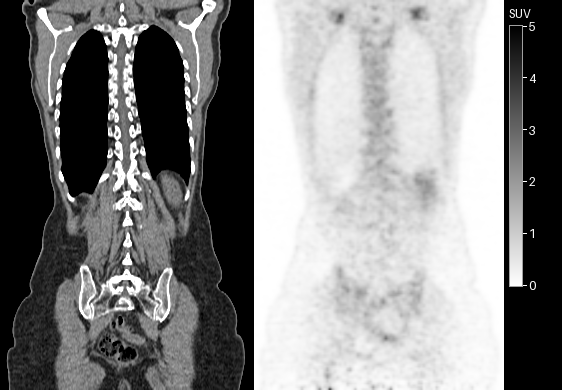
PET/CT with FDG, coronal view; CT on the left, PET in inverted gray scale on the right.
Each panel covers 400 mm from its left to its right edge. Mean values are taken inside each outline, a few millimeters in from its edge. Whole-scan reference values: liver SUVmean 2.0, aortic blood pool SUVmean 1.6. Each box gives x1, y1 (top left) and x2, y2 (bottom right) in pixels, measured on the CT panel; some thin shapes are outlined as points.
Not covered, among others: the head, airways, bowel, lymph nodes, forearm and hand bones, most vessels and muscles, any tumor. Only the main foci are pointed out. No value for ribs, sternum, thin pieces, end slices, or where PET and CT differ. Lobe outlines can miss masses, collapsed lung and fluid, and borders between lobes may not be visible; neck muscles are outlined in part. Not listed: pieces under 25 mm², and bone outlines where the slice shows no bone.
The plane lies in the back part of the trunk.
[{"structure": "left kidney", "location": "x1=161 y1=176 x2=182 y2=205"}, {"structure": "left lower lobe", "location": "x1=133 y1=64 x2=189 y2=181", "uptake": "SUVmean about 0.5, well below the liver"}, {"structure": "right lower lobe", "location": "x1=59 y1=66 x2=107 y2=194", "uptake": "SUVmean about 0.4, well below the liver"}, {"structure": "left upper lobe", "location": "x1=134 y1=26 x2=182 y2=74", "uptake": "SUVmean about 0.4, well below the liver"}, {"structure": "right upper lobe", "location": "x1=64 y1=30 x2=107 y2=76", "uptake": "SUVmean about 0.5, well below the liver"}, {"structure": "left deep back muscles", "location": "x1=133 y1=187 x2=165 y2=275 and x1=125 y1=0 x2=140 y2=23", "uptake": "SUVmean about 0.7"}, {"structure": "right deep back muscles", "location": "x1=86 y1=195 x2=123 y2=278 and x1=101 y1=0 x2=118 y2=27", "uptake": "SUVmean about 0.7"}, {"structure": "left gluteus maximus", "location": "x1=148 y1=285 x2=195 y2=389", "uptake": "SUVmean about 0.5"}, {"structure": "right gluteus maximus", "location": "x1=56 y1=279 x2=102 y2=389", "uptake": "SUVmean about 0.5"}, {"structure": "left gluteus medius", "location": "x1=171 y1=276 x2=180 y2=303", "uptake": "SUVmean about 0.5"}, {"structure": "right gluteus medius", "location": "x1=73 y1=274 x2=80 y2=291"}, {"structure": "left ilium", "location": "x1=153 y1=268 x2=171 y2=321", "uptake": "SUVmean about 1.2"}, {"structure": "right ilium", "location": "x1=79 y1=264 x2=95 y2=318", "uptake": "SUVmean about 1.3"}, {"structure": "sacrum", "location": "x1=90 y1=281 x2=122 y2=318 and x1=127 y1=285 x2=157 y2=320 and x1=114 y1=298 x2=133 y2=308", "uptake": "SUVmean about 1.2"}, {"structure": "left scapula", "location": "outline 204,0 212,0 214,8 204,13 194,32 198,52 198,91 196,102 193,102 193,97 197,91 196,49 191,32 187,27 180,25 180,22 183,24 192,22 202,12 202,2", "uptake": "SUVmean about 0.8"}, {"structure": "right scapula", "location": "outline 42,7 43,9 45,9 45,14 47,15 47,18 52,27 56,30 63,30 64,28 67,28 69,24 71,26 71,29 69,31 62,31 56,36 55,39 55,48 50,60 49,75 49,91 52,101 51,104 49,104 48,95 48,69 51,52 54,48 54,36 49,28 41,20 37,12 38,9 41,9", "uptake": "SUVmean about 0.9"}, {"structure": "vertebrae (parts of 17 levels)", "location": "x1=119 y1=4 x2=123 y2=10 and x1=119 y1=17 x2=125 y2=25 and x1=103 y1=24 x2=139 y2=36 and x1=112 y1=37 x2=118 y2=46 and x1=125 y1=37 x2=130 y2=46 and x1=112 y1=54 x2=116 y2=66 and x1=125 y1=54 x2=128 y2=66 and x1=111 y1=69 x2=116 y2=81 and x1=123 y1=69 x2=129 y2=81 and x1=122 y1=82 x2=130 y2=95 and x1=111 y1=84 x2=116 y2=96 and x1=125 y1=97 x2=130 y2=108 and x1=113 y1=99 x2=116 y2=108 and x1=128 y1=112 x2=132 y2=121 and x1=115 y1=114 x2=118 y2=121 and x1=114 y1=126 x2=119 y2=140 and x1=130 y1=126 x2=135 y2=138 and x1=114 y1=142 x2=121 y2=158 and x1=131 y1=142 x2=137 y2=158 and x1=112 y1=161 x2=124 y2=186 and x1=127 y1=161 x2=138 y2=186 and x1=134 y1=180 x2=140 y2=190 and x1=113 y1=182 x2=116 y2=190 and x1=117 y1=191 x2=135 y2=209 and x1=113 y1=202 x2=116 y2=209 and x1=138 y1=202 x2=141 y2=209 and x1=122 y1=212 x2=132 y2=226 and x1=123 y1=232 x2=130 y2=246 and x1=122 y1=253 x2=130 y2=263 and x1=112 y1=270 x2=137 y2=284", "uptake": "SUVmean about 1.3"}, {"structure": "right ribs", "location": "x1=94 y1=24 x2=102 y2=29 and x1=105 y1=37 x2=110 y2=44 and x1=68 y1=43 x2=74 y2=53 and x1=108 y1=51 x2=111 y2=59 and x1=60 y1=64 x2=64 y2=74 and x1=108 y1=64 x2=111 y2=74 and x1=108 y1=79 x2=111 y2=89 and x1=56 y1=81 x2=61 y2=89 and x1=56 y1=94 x2=60 y2=104 and x1=109 y1=94 x2=111 y2=104 and x1=108 y1=109 x2=113 y2=119 and x1=54 y1=111 x2=58 y2=119 and x1=56 y1=127 x2=58 y2=138 and x1=108 y1=127 x2=112 y2=136 and x1=56 y1=148 x2=59 y2=158 and x1=107 y1=150 x2=111 y2=156 and x1=58 y1=172 x2=62 y2=181 and x1=99 y1=174 x2=107 y2=181 and x1=67 y1=193 x2=72 y2=200"}, {"structure": "left ribs", "location": "x1=140 y1=24 x2=147 y2=29 and x1=132 y1=36 x2=137 y2=44 and x1=176 y1=41 x2=182 y2=51 and x1=129 y1=51 x2=133 y2=59 and x1=183 y1=60 x2=187 y2=68 and x1=128 y1=64 x2=131 y2=74 and x1=185 y1=73 x2=188 y2=81 and x1=128 y1=79 x2=132 y2=89 and x1=185 y1=88 x2=189 y2=96 and x1=130 y1=92 x2=134 y2=102 and x1=185 y1=101 x2=190 y2=113 and x1=131 y1=107 x2=137 y2=115 and x1=187 y1=118 x2=191 y2=128 and x1=136 y1=124 x2=140 y2=134 and x1=189 y1=137 x2=193 y2=151 and x1=140 y1=146 x2=144 y2=155 and x1=191 y1=161 x2=194 y2=173 and x1=142 y1=172 x2=149 y2=179 and x1=185 y1=191 x2=188 y2=200"}]
There is a focus of increased uptake in the lower neck or upper chest, right of the midline (peak SUV 3.4 in this picture), at x1=84 y1=15 x2=88 y2=20. A focus of increased uptake lies in the lower neck, left of the midline, at x1=158 y1=9 x2=164 y2=16; peak SUV 3.3 in this picture.